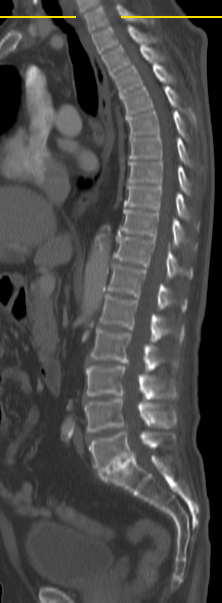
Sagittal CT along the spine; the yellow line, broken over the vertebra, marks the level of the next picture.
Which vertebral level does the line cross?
The slice is at T1.
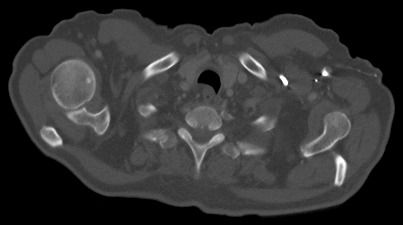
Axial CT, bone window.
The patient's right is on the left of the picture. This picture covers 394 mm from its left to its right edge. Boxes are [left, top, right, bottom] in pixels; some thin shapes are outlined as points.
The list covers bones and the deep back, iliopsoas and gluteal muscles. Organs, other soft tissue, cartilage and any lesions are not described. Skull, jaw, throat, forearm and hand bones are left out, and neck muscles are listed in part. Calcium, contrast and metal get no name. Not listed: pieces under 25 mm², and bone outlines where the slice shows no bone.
T1 vertebra at [185, 106, 221, 130] and outline 179,129 199,144 207,143 220,134 224,137 221,142 204,152 197,170 193,151 187,141 177,133. Part of T2: [160, 134, 176, 148] and [222, 143, 238, 157] and [180, 127, 189, 133]. Left 1st rib: [252, 117, 275, 130]. Left 2nd rib: [236, 142, 263, 154]. Right 1st rib: [139, 104, 156, 116]. The right 2nd rib is at [144, 129, 167, 140]. Left clavicle at [238, 52, 267, 79]. Right clavicle: [142, 52, 178, 80]. The right humerus is at [50, 59, 95, 110]. Left scapula at [301, 111, 350, 185]. Right scapula at [62, 106, 109, 134] and [41, 126, 62, 147]. The left deep back muscles are at [205, 151, 233, 179]. Right deep back muscles at [160, 144, 190, 171].